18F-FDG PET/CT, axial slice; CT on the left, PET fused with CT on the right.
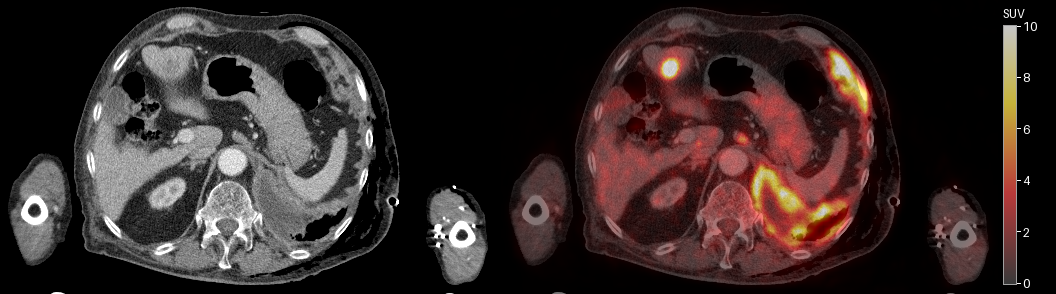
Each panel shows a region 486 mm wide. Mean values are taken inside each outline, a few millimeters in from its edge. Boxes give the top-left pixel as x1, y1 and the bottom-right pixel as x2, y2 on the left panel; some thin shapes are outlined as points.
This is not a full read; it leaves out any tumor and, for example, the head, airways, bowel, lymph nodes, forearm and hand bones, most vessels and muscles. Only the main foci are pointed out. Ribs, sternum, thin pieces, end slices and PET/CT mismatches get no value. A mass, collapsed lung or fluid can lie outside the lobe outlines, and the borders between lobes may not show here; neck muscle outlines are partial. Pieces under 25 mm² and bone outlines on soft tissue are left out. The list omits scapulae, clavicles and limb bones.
Abdomen.
Outlined structures:
Right adrenal: x1=181 y1=160 x2=203 y2=170
Gallbladder: x1=103 y1=86 x2=130 y2=122; mean SUV 1.8
Right kidney: x1=151 y1=178 x2=185 y2=208
Liver: outline 104,115 116,123 117,143 128,141 151,152 188,143 197,126 220,129 222,139 216,147 203,145 195,148 176,164 155,174 131,195 120,216 112,219 104,211 98,196 94,154 98,126 and x1=141 y1=46 x2=210 y2=120; mean SUV 1.9
Lower lobe of the left lung: x1=314 y1=214 x2=339 y2=232
Spleen: outline 341,132 345,135 345,156 334,184 319,199 304,199 289,185 284,168 287,166 298,177 310,178 326,164 332,140; mean SUV 1.9
Stomach with its contents: x1=203 y1=54 x2=311 y2=167; mean SUV 1.5; within 1 cm of its outline or inside it: SUV up to 4.6 here
Aorta: x1=218 y1=148 x2=247 y2=174; mean SUV 2.1
IVC: x1=189 y1=146 x2=214 y2=159
Portal or splenic vein: x1=177 y1=129 x2=193 y2=142
Left paraspinal muscles: x1=234 y1=245 x2=285 y2=271; mean SUV 1.2
Right paraspinal muscles: x1=167 y1=242 x2=217 y2=265; mean SUV 1.0
Vertebrae (parts of two levels): x1=198 y1=181 x2=256 y2=250 and x1=220 y1=238 x2=234 y2=268; mean SUV 2.1
Right ribs: x1=114 y1=52 x2=126 y2=70 and x1=94 y1=105 x2=100 y2=120 and x1=87 y1=152 x2=94 y2=173 and x1=196 y1=216 x2=201 y2=224 and x1=104 y1=217 x2=120 y2=237 and x1=155 y1=243 x2=174 y2=253
Left ribs: x1=357 y1=78 x2=365 y2=99 and x1=366 y1=131 x2=371 y2=147 and x1=360 y1=169 x2=367 y2=188 and x1=334 y1=218 x2=350 y2=237 and x1=289 y1=251 x2=308 y2=257
Increased uptake in the lower chest or upper abdomen, left of the midline covers x1=327 y1=50 x2=367 y2=113 (peak above the display maximum of SUV 10). An area of increased uptake lies in the lower chest or upper abdomen, left of the midline, covering x1=249 y1=164 x2=348 y2=247; peak above the display maximum of SUV 10. There is a focus of increased uptake in the lower chest or upper abdomen, left of the midline (SUV up to 6.2 here), at x1=261 y1=215 x2=275 y2=234. There is a focus of increased uptake in the lower chest or upper abdomen, near the midline (SUV up to 5.4 here), at x1=237 y1=136 x2=245 y2=142.
There is increased uptake at x1=159 y1=57 x2=179 y2=79 (peak above the display maximum of SUV 10).